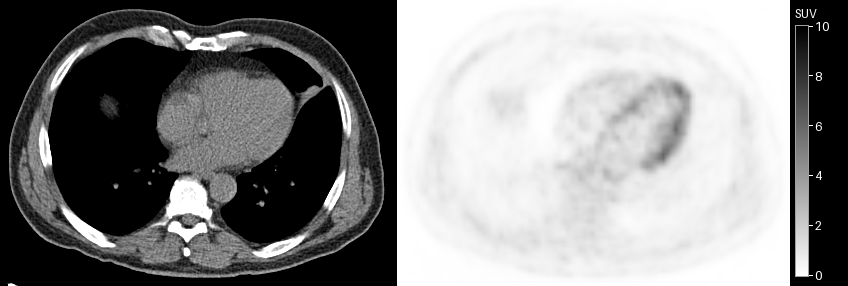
[18F]FDG PET/CT, transverse slice; left: CT; right: PET, darker meaning more uptake.
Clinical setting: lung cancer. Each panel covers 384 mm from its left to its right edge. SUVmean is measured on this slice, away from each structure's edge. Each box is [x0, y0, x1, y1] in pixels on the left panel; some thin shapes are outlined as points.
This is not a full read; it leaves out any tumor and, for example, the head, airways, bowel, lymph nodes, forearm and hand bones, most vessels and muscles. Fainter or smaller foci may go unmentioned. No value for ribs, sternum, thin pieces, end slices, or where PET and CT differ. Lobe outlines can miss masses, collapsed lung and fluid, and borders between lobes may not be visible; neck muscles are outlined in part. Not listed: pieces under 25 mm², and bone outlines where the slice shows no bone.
Chest.
Left lower lobe, [221, 88, 340, 243], SUVmean 0.5. Right lower lobe, [49, 76, 177, 235], SUVmean 0.4. The right middle lobe is at [69, 39, 189, 129], SUVmean 0.3. The left upper lobe is at [247, 48, 322, 95], SUVmean 0.4. Myocardium outline 260,78 277,78 288,85 296,102 294,123 277,152 259,163 246,163 243,158 268,147 283,129 287,110 283,91 271,84 258,87 237,115 210,119 246,85: SUVmean 3.6. Left atrium, [173, 134, 242, 170], SUVmean 1.5. Right atrium, [155, 91, 200, 144], SUVmean 0.9. Left ventricle, [209, 85, 286, 157], SUVmean 2.1. The right ventricle is at [186, 68, 257, 120], SUVmean 1.3. Aorta, [209, 174, 237, 203], SUVmean 1.2. Left deep back muscles [192, 236, 234, 263]: SUVmean 0.8. The right deep back muscles are at [140, 235, 180, 258], SUVmean 0.9. The vertebrae (parts of two levels) are at [170, 182, 206, 217] and [169, 225, 206, 240] and [184, 248, 188, 255]. The right ribs are at [50, 48, 83, 90] and [39, 128, 51, 166] and [165, 207, 171, 219] and outline 64,208 79,221 102,233 114,246 101,246 87,238 73,226. Left ribs: [335, 84, 349, 135] and [324, 173, 343, 210] and [205, 210, 213, 225] and outline 300,236 302,238 294,246 279,254 261,257 252,252 262,250 267,245 296,239.